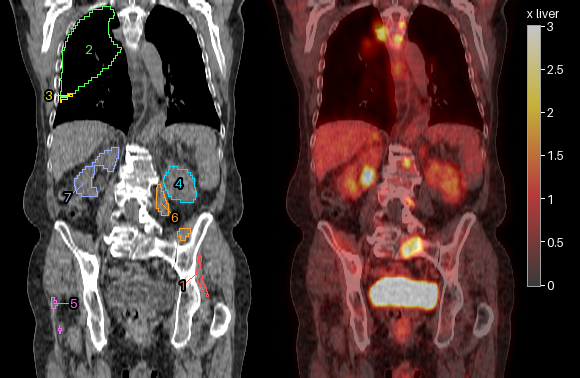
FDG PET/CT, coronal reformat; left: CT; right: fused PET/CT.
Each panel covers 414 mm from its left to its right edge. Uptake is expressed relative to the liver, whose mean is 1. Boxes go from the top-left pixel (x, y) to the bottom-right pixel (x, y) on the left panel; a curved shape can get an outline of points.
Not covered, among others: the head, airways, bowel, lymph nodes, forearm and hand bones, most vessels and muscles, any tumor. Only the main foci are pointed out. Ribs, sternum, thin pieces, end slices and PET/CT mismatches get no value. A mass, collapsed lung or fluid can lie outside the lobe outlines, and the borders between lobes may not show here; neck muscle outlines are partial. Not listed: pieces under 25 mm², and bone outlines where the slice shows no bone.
The plane lies in the back part of the trunk.
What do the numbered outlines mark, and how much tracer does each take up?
1: left gluteus minimus
2: upper lobe of the right lung, about 0.2 x liver
3: middle lobe of the right lung
4: left kidney, about 1.1 x liver
5: right gluteus maximus
6: left psoas and iliacus, about 0.3 x liver
7: right kidney, about 1.3 x liver
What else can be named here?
Right adrenal: (114, 137) to (116, 140)
Bladder: (107, 281) to (160, 302); peak above the display maximum of 3 x liver
Liver: (51, 122) to (106, 180); mean uptake on this slice 1.1 times the whole liver's mean
Lower lobe of the left lung: (161, 53) to (220, 127); about 0.3 x liver
Lower lobe of the right lung: (54, 50) to (131, 130); about 0.3 x liver
Upper lobe of the left lung: (145, 6) to (207, 86); about 0.2 x liver
Spleen: (163, 125) to (218, 190); about 0.7 x liver
Aorta: (142, 41) to (164, 96) and (141, 106) to (166, 143); about 0.7 x liver
Left paraspinal muscles: (136, 0) to (148, 8)
Right paraspinal muscles: (114, 0) to (127, 8)
Left gluteus medius: (203, 225) to (233, 302); about 0.3 x liver
Right gluteus medius: (45, 231) to (71, 296); about 0.4 x liver
Right gluteus minimus: (73, 259) to (80, 283)
Right psoas muscle: (96, 178) to (113, 230); about 0.4 x liver
Right iliopsoas muscle: (72, 231) to (94, 252); about 0.7 x liver
Left pelvic bone: (171, 212) to (212, 349); about 0.5 x liver
Right pelvic bone: outline (55, 222) (64, 222) (68, 228) (72, 243) (79, 250) (83, 250) (84, 253) (88, 253) (89, 256) (95, 256) (97, 259) (96, 290) (102, 309) (103, 336) (106, 341) (101, 349) (96, 349) (92, 343) (90, 328) (87, 324) (88, 312) (84, 305) (84, 284) (79, 259) (54, 227); about 0.6 x liver
Sacrum: (111, 237) to (175, 265); about 0.6 x liver away from the focus
Left femur: (211, 303) to (230, 336); about 0.1 x liver
Left scapula: outline (189, 0) (205, 0) (206, 3) (209, 3) (211, 18) (213, 24) (216, 25) (221, 52) (224, 56) (224, 74) (219, 68) (219, 62) (211, 43) (207, 19) (202, 11) (198, 11) (197, 8) (193, 8) (190, 5); about 0.4 x liver
Right scapula: (42, 0) to (71, 52); about 0.5 x liver
Vertebrae (parts of 11 levels): (128, 0) to (134, 5) and (111, 0) to (114, 5) and (150, 0) to (154, 5) and (124, 6) to (141, 11) and (123, 12) to (142, 30) and (125, 31) to (140, 43) and (129, 44) to (135, 49) and (127, 147) to (146, 152) and (121, 153) to (155, 174) and (117, 172) to (157, 193) and (114, 191) to (149, 208) and (139, 206) to (156, 224) and (111, 209) to (119, 221) and (145, 225) to (161, 233) and (109, 228) to (141, 243) and (105, 237) to (107, 240); about 0.9 x liver away from the focus
Right ribs: (91, 3) to (105, 8) and (66, 22) to (73, 33) and (57, 44) to (63, 52) and (56, 62) to (61, 71) and (54, 78) to (59, 86) and (54, 94) to (58, 105) and (49, 112) to (54, 124) and (47, 134) to (51, 143) and (48, 162) to (50, 171)
Left ribs: (164, 3) to (174, 8) and (145, 9) to (150, 15) and (187, 16) to (195, 27) and (197, 34) to (203, 46) and (203, 53) to (207, 61) and (205, 69) to (210, 77) and (208, 84) to (215, 96) and (215, 103) to (220, 115) and (221, 125) to (224, 136) and (219, 150) to (222, 158)
Increased uptake in or close to the bladder lies at (106, 278) to (174, 308); peak above the display maximum of 3 x liver. Increased uptake in or close to the right kidney lies at (98, 169) to (111, 183); peak above the display maximum of 3 x liver.
A focus of increased uptake lies in the sacrum, at (139, 237) to (157, 255); peak above the display maximum of 3 x liver. A focus of increased uptake lies at the edge of the spine, at (131, 34) to (140, 43); up to 2.7 x liver. Focal uptake in the chest, right of the midline, next to the upper lobe of the right lung and the spine, at (111, 22) to (124, 40): up to 2.5 x liver. A focus of increased uptake lies in the chest, near the midline, at (131, 66) to (136, 74); up to 1.6 x liver. Uptake next to a vertebra can come from degenerative change or muscle, though infection, inflammation or a tumor can look alike.